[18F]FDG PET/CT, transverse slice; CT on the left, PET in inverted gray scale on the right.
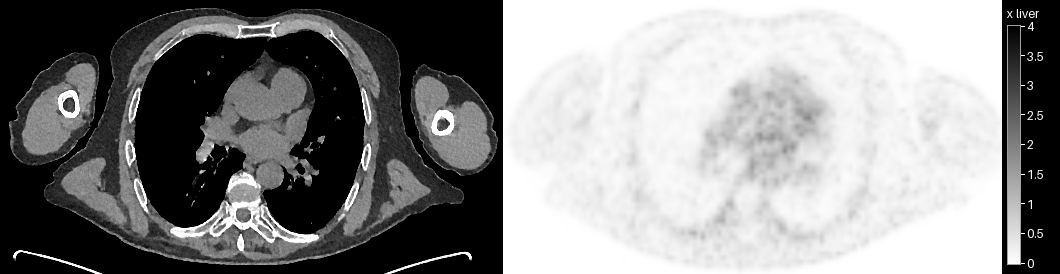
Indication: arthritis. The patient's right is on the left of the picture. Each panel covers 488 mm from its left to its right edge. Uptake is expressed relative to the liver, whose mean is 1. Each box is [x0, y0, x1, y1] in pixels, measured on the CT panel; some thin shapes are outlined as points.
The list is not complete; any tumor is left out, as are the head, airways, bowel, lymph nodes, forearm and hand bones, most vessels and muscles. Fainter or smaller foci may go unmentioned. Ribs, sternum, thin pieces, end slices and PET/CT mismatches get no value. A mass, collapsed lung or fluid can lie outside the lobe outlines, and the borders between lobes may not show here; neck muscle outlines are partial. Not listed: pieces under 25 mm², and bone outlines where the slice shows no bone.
The slice passes through the chest.
Left lower lobe, [265, 161, 356, 233], mean uptake 0.2 times the liver's. Right lower lobe [134, 142, 244, 227]: mean uptake 0.2 times the liver's. The right middle lobe is at [139, 93, 222, 146]. Left upper lobe, [266, 32, 365, 167], mean uptake 0.2 times the liver's. The right upper lobe is at [134, 35, 265, 144], mean uptake 0.1 times the liver's. Left atrium [242, 129, 286, 153]: mean uptake 1.1 times the liver's. Right atrium: [225, 77, 243, 101]. Aorta [236, 82, 276, 120] and [257, 162, 284, 189]: mean uptake 0.8 times the liver's. Junction of the right ventricular outflow tract and the main pulmonary artery, [270, 66, 303, 107], mean uptake 0.9 times the liver's. Left deep back muscles [245, 233, 287, 252]: mean uptake 0.3 times the liver's. Right deep back muscles [199, 231, 235, 250]: mean uptake 0.4 times the liver's. Left humerus, [432, 110, 454, 135], mean uptake 0.2 times the liver's. Right humerus [57, 90, 79, 117]: mean uptake 0.2 times the liver's. Sternum at [236, 24, 276, 36]. Vertebrae (parts of two levels) [236, 174, 248, 178] and outline 257,187 261,197 259,218 276,238 269,243 255,230 236,227 211,236 211,230 228,215 226,193 231,197 245,197 255,193 and [237, 237, 244, 250]: mean uptake 0.5 times the liver's. Right ribs: [154, 37, 181, 59] and [128, 88, 140, 121] and [125, 140, 135, 165] and [134, 179, 147, 212] and outline 224,202 227,205 225,214 209,231 194,236 179,236 171,232 173,228 189,228 207,221. Left ribs: [327, 29, 346, 55] and [361, 89, 371, 124] and [361, 145, 371, 170] and [338, 183, 358, 219] and outline 263,205 283,228 297,234 312,234 317,238 301,242 288,241 277,235 261,216.